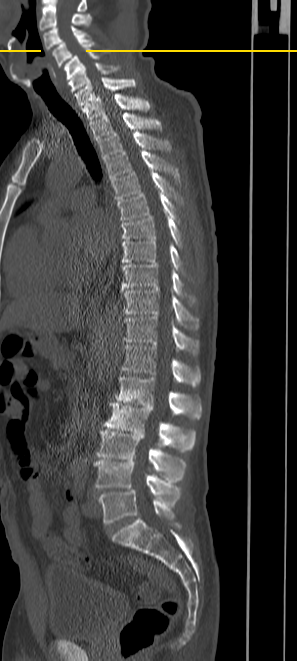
The yellow line on this side view shows where the following axial slice lies.
The line runs through the body of C4.
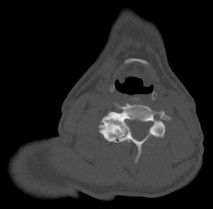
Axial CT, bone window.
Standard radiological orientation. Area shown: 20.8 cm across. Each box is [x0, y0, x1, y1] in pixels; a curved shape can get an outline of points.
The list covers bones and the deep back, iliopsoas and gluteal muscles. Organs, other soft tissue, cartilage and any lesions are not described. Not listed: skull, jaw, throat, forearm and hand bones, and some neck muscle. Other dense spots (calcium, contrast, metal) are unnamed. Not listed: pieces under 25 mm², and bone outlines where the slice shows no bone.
C4 vertebra at outline 116,104 120,107 141,104 154,112 162,110 170,119 160,119 158,112 153,115 154,121 161,121 155,126 157,133 164,129 161,136 151,134 153,120 123,119 128,129 119,120 102,120 110,112 123,111. Part of C5: outline 102,121 117,126 122,124 137,141 149,135 141,144 138,159 136,160 137,146 132,140 114,142 105,139 99,131 and [156, 123, 164, 128].